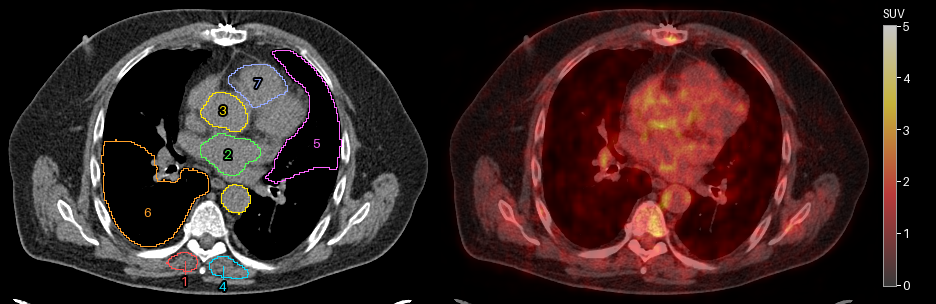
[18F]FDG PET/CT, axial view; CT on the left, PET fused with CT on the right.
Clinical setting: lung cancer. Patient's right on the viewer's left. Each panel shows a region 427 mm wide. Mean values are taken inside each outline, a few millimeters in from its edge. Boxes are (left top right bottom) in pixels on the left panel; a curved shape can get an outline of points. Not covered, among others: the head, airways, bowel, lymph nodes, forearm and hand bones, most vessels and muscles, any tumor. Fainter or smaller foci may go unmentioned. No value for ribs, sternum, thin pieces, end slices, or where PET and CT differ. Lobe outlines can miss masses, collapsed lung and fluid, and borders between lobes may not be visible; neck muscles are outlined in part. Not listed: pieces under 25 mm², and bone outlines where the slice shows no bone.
The slice passes through the chest.
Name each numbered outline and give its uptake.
1: right deep back muscles, SUVmean about 1.0
2: left atrium, SUVmean about 1.9
3: aorta, SUVmean about 2.0
4: left deep back muscles, SUVmean about 1.0
5: left upper lobe, SUVmean about 0.7
6: right lower lobe, SUVmean about 0.7
7: right ventricle, SUVmean about 1.5
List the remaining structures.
Left lower lobe: (235 168 336 258) and (265 179 276 186); SUVmean about 0.7
Right middle lobe: (103 50 210 154); SUVmean about 0.7
Myocardium: (254 92 305 143); SUVmean about 1.4
Right atrium: (186 81 213 117); SUVmean about 1.9
Left scapula: outline 366,203 369,204 369,208 365,216 351,225 338,240 329,243 330,240 343,231 350,219
Right scapula: outline 60,200 69,206 74,220 84,234 95,240 97,244 88,241 72,222 62,216 57,206
Sternum: (212 25 245 44)
Vertebrae (parts of three levels): (188 202 225 237) and (189 239 197 246) and (214 242 224 248) and (188 244 225 260) and (200 267 205 272); SUVmean about 2.3
Right ribs: (117 52 145 78) and (94 112 102 143) and (91 158 99 186) and (95 199 111 235) and outline 186,226 189,237 175,251 163,257 148,257 140,254 154,252 177,244 184,237
Left ribs: (303 53 331 89) and (342 133 348 163) and (334 178 344 204) and (305 216 328 252) and (225 235 270 268)